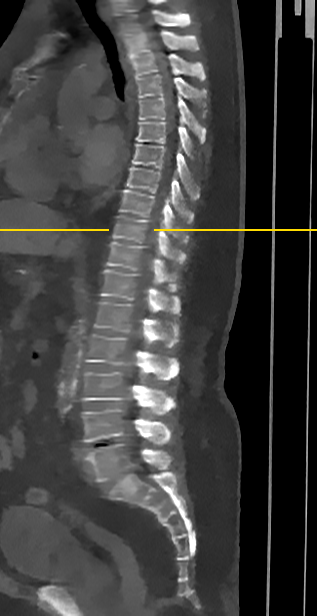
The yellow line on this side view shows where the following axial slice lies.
The slice is at T10.
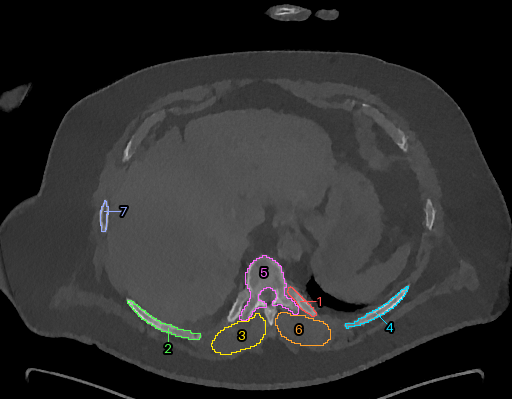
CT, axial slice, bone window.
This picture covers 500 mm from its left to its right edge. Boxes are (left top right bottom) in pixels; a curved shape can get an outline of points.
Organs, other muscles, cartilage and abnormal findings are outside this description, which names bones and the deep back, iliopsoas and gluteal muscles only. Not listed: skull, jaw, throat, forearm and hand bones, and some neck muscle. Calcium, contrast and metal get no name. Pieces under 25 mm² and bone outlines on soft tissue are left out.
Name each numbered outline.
1: left 10th rib
2: right 9th rib
3: right deep back muscles
4: left 9th rib
5: T10 vertebra
6: left deep back muscles
7: right 8th rib
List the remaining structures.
Part of T9: (265 309 275 325)
Left 7th rib: (399 140 407 151)
Left 8th rib: (425 200 434 229)
Right 7th rib: (123 144 131 160)
Right 10th rib: (226 291 248 322)